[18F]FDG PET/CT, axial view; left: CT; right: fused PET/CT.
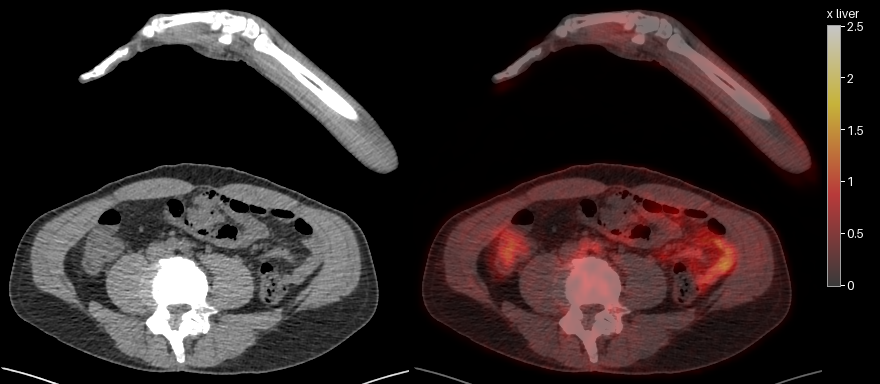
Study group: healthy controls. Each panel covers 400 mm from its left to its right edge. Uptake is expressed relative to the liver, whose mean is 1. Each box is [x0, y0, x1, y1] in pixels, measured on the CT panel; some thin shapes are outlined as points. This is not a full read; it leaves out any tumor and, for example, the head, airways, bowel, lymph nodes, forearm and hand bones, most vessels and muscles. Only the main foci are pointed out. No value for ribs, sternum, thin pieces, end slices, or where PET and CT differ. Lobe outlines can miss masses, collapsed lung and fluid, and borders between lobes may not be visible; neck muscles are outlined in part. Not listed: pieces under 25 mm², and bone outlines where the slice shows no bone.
Abdominal level.
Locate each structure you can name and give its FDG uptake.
Structures:
- Left common iliac artery: [179, 240, 191, 251]
- Right common iliac artery: [167, 238, 178, 248]
- Inferior vena cava: [147, 243, 169, 259]; mean uptake 0.4 times the liver's
- Left deep back muscles: [189, 318, 252, 365]; mean uptake 0.2 times the liver's
- Right deep back muscles: [110, 326, 171, 363]; mean uptake 0.3 times the liver's
- Left psoas: [204, 255, 251, 306]; mean uptake 0.2 times the liver's
- Right psoas: [107, 254, 146, 311]; mean uptake 0.3 times the liver's
- Vertebrae (parts of two levels): [147, 258, 216, 331] and outline 163,320 175,333 186,320 200,326 200,331 182,338 182,362 176,359 169,338 155,331 156,324; mean uptake 0.4 times the liver's